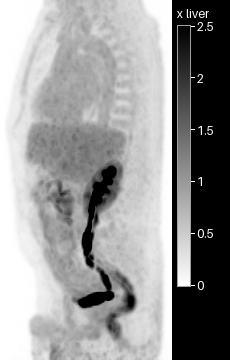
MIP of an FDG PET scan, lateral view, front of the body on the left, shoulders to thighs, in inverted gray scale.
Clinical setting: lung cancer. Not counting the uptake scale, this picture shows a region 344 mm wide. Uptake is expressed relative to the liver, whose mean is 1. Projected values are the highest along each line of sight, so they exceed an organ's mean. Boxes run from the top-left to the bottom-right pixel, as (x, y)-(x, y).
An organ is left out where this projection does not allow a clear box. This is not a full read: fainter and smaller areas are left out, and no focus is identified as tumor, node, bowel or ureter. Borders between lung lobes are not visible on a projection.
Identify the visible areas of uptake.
Visible uptake, head to foot:
- Liver: (21, 117)-(127, 188); around 1.1 on the scale as projected
- Bladder: (71, 277)-(114, 310); peak above the display maximum of 2.5 x liver
- Kidney region: (81, 154)-(124, 223); peak above the display maximum of 2.5 x liver
Further increased uptake at (125, 292)-(134, 310) (peak above the display maximum of 2.5 x liver) lies outside the named organs, though on this projection it may overlap them. There is also increased uptake at (81, 210)-(94, 250) and (96, 267)-(108, 280) on this projection (highest among them: peak above the display maximum of 2.5 x liver).